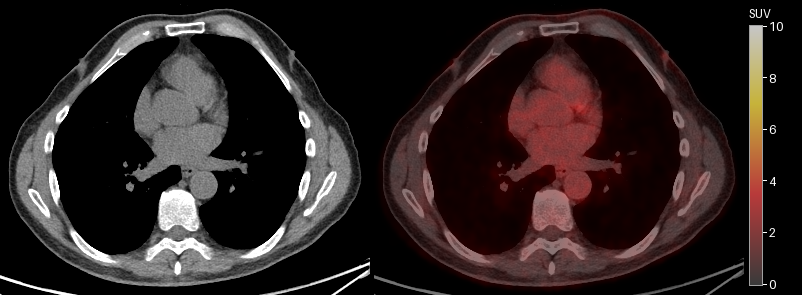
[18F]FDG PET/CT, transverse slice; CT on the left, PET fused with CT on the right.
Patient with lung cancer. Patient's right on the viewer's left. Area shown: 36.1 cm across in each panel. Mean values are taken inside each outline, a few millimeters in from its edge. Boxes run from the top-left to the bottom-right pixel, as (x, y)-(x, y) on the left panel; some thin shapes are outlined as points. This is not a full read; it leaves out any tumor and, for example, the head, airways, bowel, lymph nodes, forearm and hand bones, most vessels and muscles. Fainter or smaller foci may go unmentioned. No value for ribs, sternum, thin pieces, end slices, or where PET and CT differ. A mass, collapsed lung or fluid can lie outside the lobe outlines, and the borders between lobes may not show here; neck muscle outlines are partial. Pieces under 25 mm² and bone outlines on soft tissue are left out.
The slice passes through the chest.
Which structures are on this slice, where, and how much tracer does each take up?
| Structure | Location | Uptake |
|---|---|---|
| lower lobe of the left lung | (199, 110)-(304, 247) | mean SUV 0.5 |
| lower lobe of the right lung | (54, 143)-(180, 253) | mean SUV 0.6 |
| middle lobe of the right lung | (53, 53)-(167, 167) | mean SUV 0.4 |
| upper lobe of the left lung | (191, 34)-(295, 147) | mean SUV 0.4 |
| upper lobe of the right lung | (131, 37)-(177, 55) | - |
| heart muscle | (205, 97)-(225, 117) | - |
| left atrium | (155, 125)-(215, 164) | mean SUV 2.1 |
| right atrium | (130, 89)-(157, 135) | mean SUV 1.9 |
| right ventricle | (165, 56)-(215, 102) | mean SUV 2.0 |
| aorta | (153, 90)-(190, 124) and (190, 171)-(217, 199) | mean SUV 2.2 |
| left paraspinal muscles | (183, 251)-(224, 272) | mean SUV 0.8 |
| right paraspinal muscles | (136, 251)-(172, 273) | mean SUV 0.9 |
| left scapula | outline (331, 172) (335, 173) (332, 186) (319, 199) (313, 209) (308, 214) (304, 214) (316, 200) (325, 179) | - |
| right scapula | (29, 189)-(49, 216) | - |
| sternum | (166, 22)-(204, 35) | - |
| vertebrae (parts of two levels) | (159, 191)-(196, 230) and (145, 238)-(212, 260) and (175, 262)-(180, 273) | mean SUV 1.4 |
| right ribs | (91, 50)-(121, 82) and (56, 107)-(67, 123) and (45, 133)-(52, 153) and (50, 172)-(59, 205) and outline (72, 232) (87, 245) (109, 256) (114, 262) (102, 261) (90, 256) (76, 243) | - |
| left ribs | (264, 55)-(290, 91) and (299, 113)-(309, 128) and (306, 140)-(314, 156) and (298, 173)-(308, 201) and outline (280, 229) (282, 229) (280, 236) (267, 251) (248, 258) (240, 257) (268, 241) | - |